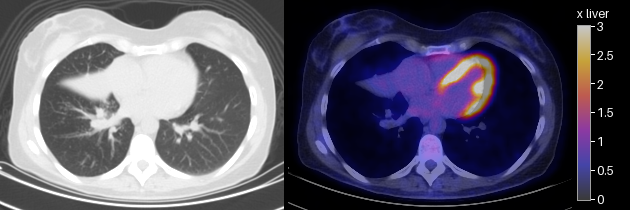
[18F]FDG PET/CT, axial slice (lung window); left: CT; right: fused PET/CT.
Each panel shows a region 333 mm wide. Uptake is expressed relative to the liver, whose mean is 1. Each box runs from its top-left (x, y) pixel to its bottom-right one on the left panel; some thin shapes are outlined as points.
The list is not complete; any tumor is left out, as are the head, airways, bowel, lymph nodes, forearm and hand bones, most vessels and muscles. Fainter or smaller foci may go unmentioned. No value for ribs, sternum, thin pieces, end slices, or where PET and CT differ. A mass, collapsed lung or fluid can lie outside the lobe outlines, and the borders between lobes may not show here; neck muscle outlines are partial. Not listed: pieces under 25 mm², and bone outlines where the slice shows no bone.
The slice passes through the chest.
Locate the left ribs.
At (233, 58) to (246, 74) and (250, 88) to (255, 105) and (247, 118) to (255, 139) and (216, 149) to (240, 175) and (155, 156) to (186, 177).
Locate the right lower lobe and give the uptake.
At (39, 86) to (134, 176); mean uptake 0.2 times the liver's.
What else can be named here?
Left upper lobe: (185, 42) to (244, 109); mean uptake 0.5 times the liver's
Sternum: (135, 45) to (163, 54)
Left atrium: (123, 93) to (172, 116); mean uptake 0.9 times the liver's
Right middle lobe: (44, 42) to (123, 87); mean uptake 0.3 times the liver's
Myocardium: outline (184, 65) (195, 71) (197, 87) (192, 101) (176, 111) (173, 107) (190, 92) (190, 76) (183, 73) (170, 80) (152, 81) (159, 75); peak above 3 times the liver's mean, the top of the scale
Right ventricle: (133, 55) to (184, 81); mean uptake 0.9 times the liver's
Left lower lobe: (156, 84) to (249, 176); mean uptake 0.3 times the liver's
Vertebrae (parts of two levels): (129, 135) to (156, 172) and (130, 171) to (154, 184); mean uptake 0.8 times the liver's
Right ribs: (42, 62) to (55, 78) and (33, 96) to (38, 115) and (35, 130) to (46, 153) and (104, 156) to (129, 177) and (57, 165) to (80, 182)
Left deep back muscles: (146, 174) to (182, 190); mean uptake 0.4 times the liver's
Left ventricle: (149, 74) to (190, 106); mean uptake 1.0 times the liver's
Aorta: (141, 116) to (157, 133); mean uptake 0.7 times the liver's
Right scapula: (28, 141) to (38, 153)
Right deep back muscles: (108, 175) to (137, 190); mean uptake 0.3 times the liver's
Right atrium: (107, 60) to (143, 98); mean uptake 0.8 times the liver's